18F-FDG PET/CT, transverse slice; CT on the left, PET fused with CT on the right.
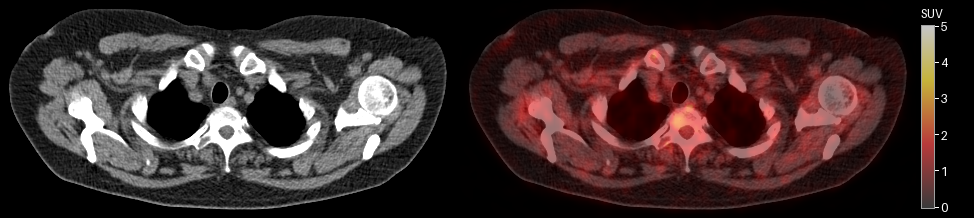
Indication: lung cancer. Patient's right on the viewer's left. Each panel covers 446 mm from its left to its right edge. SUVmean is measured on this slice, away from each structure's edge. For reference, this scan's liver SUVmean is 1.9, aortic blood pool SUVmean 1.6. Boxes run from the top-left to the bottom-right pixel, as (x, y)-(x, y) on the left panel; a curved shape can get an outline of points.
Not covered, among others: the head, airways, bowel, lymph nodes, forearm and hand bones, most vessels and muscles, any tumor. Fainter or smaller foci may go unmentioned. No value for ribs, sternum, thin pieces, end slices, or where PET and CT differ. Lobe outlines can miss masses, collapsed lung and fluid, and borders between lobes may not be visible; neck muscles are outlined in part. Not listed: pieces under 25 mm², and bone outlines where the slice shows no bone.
Lower neck and top of the chest.
Structures:
Left upper lobe: (249, 87)-(303, 144); SUVmean 0.6, well below the liver
Right upper lobe: (149, 81)-(207, 140); SUVmean 0.5, well below the liver
Left deep back muscles: (232, 145)-(263, 169); SUVmean 0.8
Right deep back muscles: (189, 144)-(222, 167); SUVmean 1.1
Left clavicle: (240, 53)-(264, 74); SUVmean 1.0
Right clavicle: (184, 49)-(204, 69); SUVmean 1.8
Left humerus: (358, 76)-(397, 116); SUVmean 0.7
Left scapula: (335, 106)-(381, 129) and (362, 135)-(378, 159); SUVmean 1.0
Right scapula: outline (79, 96) (90, 100) (94, 114) (124, 142) (106, 135) (96, 136) (94, 162) (88, 159) (81, 141) (85, 124) (68, 109) (70, 102); SUVmean 1.0
Sternum: (199, 43)-(214, 55) and (232, 46)-(246, 57)
Vertebrae (parts of two levels): (209, 107)-(239, 121) and outline (237, 118) (251, 141) (235, 144) (227, 161) (223, 148) (216, 141) (195, 147) (198, 139) (211, 129) (211, 124) (221, 119); SUVmean 1.6
Right ribs: (160, 70)-(176, 89) and (132, 98)-(146, 121) and (171, 121)-(208, 149) and (134, 124)-(168, 147)
Left ribs: (269, 74)-(285, 90) and (300, 99)-(313, 120) and (308, 122)-(319, 141) and (266, 141)-(311, 157)